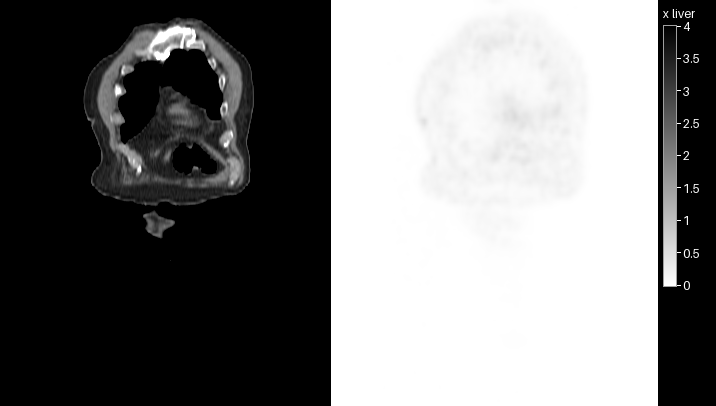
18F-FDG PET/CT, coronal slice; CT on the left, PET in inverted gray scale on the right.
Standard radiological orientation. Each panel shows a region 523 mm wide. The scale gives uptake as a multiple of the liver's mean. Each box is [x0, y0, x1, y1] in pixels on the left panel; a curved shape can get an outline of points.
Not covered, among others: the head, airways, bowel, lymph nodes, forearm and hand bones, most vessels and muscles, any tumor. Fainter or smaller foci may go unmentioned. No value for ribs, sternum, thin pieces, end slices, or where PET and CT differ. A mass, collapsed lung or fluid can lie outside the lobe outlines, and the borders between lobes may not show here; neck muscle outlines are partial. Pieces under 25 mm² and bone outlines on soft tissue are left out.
The plane lies in the front part of the trunk.
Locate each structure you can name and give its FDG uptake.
Right middle lobe, [121, 97, 156, 140], mean uptake 0.1 times the liver's. Left upper lobe, [161, 50, 222, 118], mean uptake 0.1 times the liver's. The right upper lobe is at [120, 62, 160, 108], mean uptake 0.1 times the liver's. Right ventricle at [170, 100, 195, 124]. The sternum is at [148, 28, 184, 61]. Left ribs: [208, 59, 215, 68] and [218, 78, 223, 90] and [224, 103, 226, 108].